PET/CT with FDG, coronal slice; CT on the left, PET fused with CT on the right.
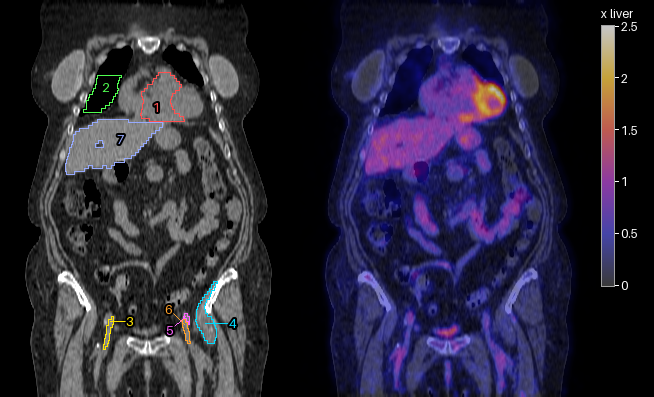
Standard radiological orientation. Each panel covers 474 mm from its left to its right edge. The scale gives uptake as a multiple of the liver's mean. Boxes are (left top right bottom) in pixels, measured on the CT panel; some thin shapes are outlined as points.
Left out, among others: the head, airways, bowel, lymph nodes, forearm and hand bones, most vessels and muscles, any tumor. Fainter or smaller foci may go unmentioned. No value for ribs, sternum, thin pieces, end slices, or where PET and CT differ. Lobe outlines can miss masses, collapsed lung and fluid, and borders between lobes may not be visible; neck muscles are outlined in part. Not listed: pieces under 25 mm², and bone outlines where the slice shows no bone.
The plane lies in the front part of the trunk.
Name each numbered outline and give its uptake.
1: right ventricle, mean uptake 0.9 times the liver's
2: right middle lobe, mean uptake 0.2 times the liver's
3: right external iliac or femoral vein
4: left iliopsoas, mean uptake 0.4 times the liver's
5: left external iliac or femoral artery
6: left external iliac or femoral vein
7: liver, mean uptake on this slice 0.9 times the whole liver's mean
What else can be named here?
Urinary bladder: (136 331 154 337)
Left upper lobe: (163 47 202 83); mean uptake 0.2 times the liver's
Right upper lobe: (99 47 131 74); mean uptake 0.3 times the liver's
Stomach: (155 125 181 149) and (103 169 115 183); mean uptake 0.9 times the liver's
Myocardium: (171 88 203 118); peak uptake 2.4 times the liver's mean
Right atrium: (118 78 142 115); mean uptake 0.7 times the liver's
Left ventricle: (184 97 198 112)
Right external iliac or femoral artery: (104 313 110 327)
Left gluteus medius: (227 284 239 315)
Right gluteus medius: (60 297 67 305)
Left gluteus minimus: (216 288 228 318); mean uptake 0.3 times the liver's
Right gluteus minimus: (67 288 78 312)
Right iliopsoas: (83 297 97 340); mean uptake 0.4 times the liver's
Left ilium: outline 231,269 236,272 236,277 231,277 230,280 226,280 225,283 221,284 214,302 211,303 210,312 207,312 206,303 210,299 215,284 218,283 224,272 230,272; mean uptake 0.5 times the liver's
Left pubic bone: (148 338 169 352); mean uptake 0.7 times the liver's
Right ilium: outline 62,272 69,272 74,280 77,281 78,287 89,303 89,308 81,305 78,294 73,287 70,287 69,283 64,283 63,280 61,283 58,280; mean uptake 0.6 times the liver's
Right pubic bone: (127 338 146 352); mean uptake 0.6 times the liver's
Sternum: (138 38 159 55)
Right ribs: (81 94 86 102) and (73 106 78 115) and (68 125 72 133)
Left ribs: (203 75 207 83) and (211 88 215 102) and (215 103 220 115) and (218 116 224 130) and (224 147 229 155)